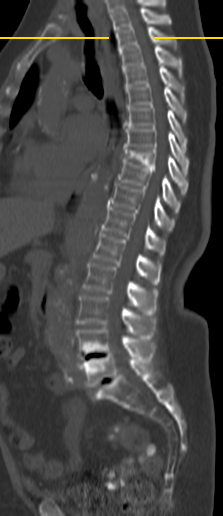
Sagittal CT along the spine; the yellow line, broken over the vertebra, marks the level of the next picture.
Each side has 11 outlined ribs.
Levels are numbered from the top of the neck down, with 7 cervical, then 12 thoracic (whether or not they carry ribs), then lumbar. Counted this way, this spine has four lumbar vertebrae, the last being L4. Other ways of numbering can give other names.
Level: T2.
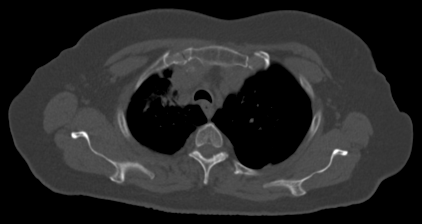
Transverse CT slice, bone window.
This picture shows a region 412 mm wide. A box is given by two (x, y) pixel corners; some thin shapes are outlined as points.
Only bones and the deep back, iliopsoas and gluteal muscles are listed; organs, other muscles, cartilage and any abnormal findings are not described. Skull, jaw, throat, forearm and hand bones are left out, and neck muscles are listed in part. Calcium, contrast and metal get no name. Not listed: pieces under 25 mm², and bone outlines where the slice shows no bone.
[{"structure": "T2 vertebra", "location": "(195, 123)-(222, 147) and outline (192, 151) (197, 151) (206, 159) (220, 153) (225, 156) (225, 159) (215, 162) (209, 168) (206, 182) (204, 182) (203, 166) (193, 156) (189, 156)"}, {"structure": "left 2nd rib", "location": "(300, 77)-(313, 96)"}, {"structure": "left 3rd rib", "location": "(234, 161)-(257, 175) and (309, 111)-(320, 139)"}, {"structure": "right 1st rib", "location": "outline (166, 53) (168, 53) (171, 64) (149, 73) (135, 88) (138, 80) (147, 69)"}, {"structure": "right 2nd rib", "location": "(118, 109)-(129, 138)"}, {"structure": "sternum", "location": "(191, 45)-(248, 67)"}, {"structure": "left scapula", "location": "outline (336, 148) (347, 151) (347, 154) (336, 155) (325, 170) (306, 179) (302, 184) (305, 191) (303, 194) (293, 194) (280, 185) (265, 185) (280, 178) (299, 179) (323, 168)"}, {"structure": "right scapula", "location": "outline (80, 130) (87, 133) (92, 147) (99, 153) (117, 161) (137, 161) (152, 175) (130, 169) (121, 182) (112, 180) (113, 165) (93, 152) (83, 137) (71, 136) (72, 132)"}, {"structure": "left deep back muscles", "location": "(212, 165)-(237, 185)"}, {"structure": "right deep back muscles", "location": "(172, 160)-(202, 181)"}]